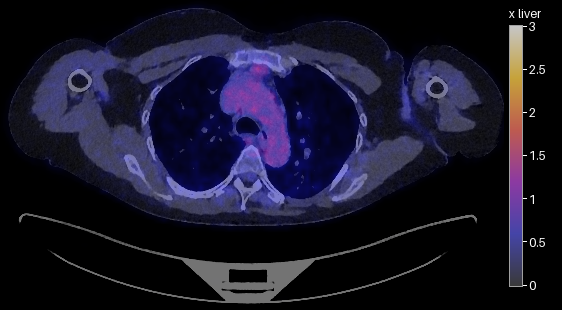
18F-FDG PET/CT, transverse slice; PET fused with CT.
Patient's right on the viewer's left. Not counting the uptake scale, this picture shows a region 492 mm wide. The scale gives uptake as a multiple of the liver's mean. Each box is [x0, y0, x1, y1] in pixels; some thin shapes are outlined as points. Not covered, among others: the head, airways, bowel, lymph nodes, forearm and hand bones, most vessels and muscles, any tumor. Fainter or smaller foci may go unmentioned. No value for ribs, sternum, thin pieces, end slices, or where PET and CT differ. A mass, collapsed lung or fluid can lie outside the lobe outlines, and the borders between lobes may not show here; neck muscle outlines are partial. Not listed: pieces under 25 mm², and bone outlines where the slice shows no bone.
Thoracic level.
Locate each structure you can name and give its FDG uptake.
Outlined structures:
Right lower lobe: outline 231,162 229,172 220,183 204,190 187,189 190,185 209,178
Left upper lobe: [268, 64, 359, 198]; mean uptake 0.3 times the liver's
Right upper lobe: [148, 55, 243, 187]; mean uptake 0.2 times the liver's
Aorta: [242, 82, 289, 167]; mean uptake 0.9 times the liver's
Left deep back muscles: [250, 191, 274, 207]; mean uptake 0.5 times the liver's
Right deep back muscles: [216, 190, 240, 207]; mean uptake 0.3 times the liver's
Left humerus: [426, 76, 448, 97]; mean uptake 0.1 times the liver's
Right humerus: [67, 69, 91, 91]; mean uptake 0.1 times the liver's
Left scapula: [334, 176, 366, 201]
Right scapula: outline 125,156 132,156 140,167 144,180 152,190 159,195 170,196 169,200 159,197 154,192 152,194 150,188 137,175 130,172 125,163
Sternum: [233, 49, 283, 70]
Vertebrae (parts of two levels): [234, 147, 263, 172] and [234, 178, 243, 186] and [253, 178, 261, 187] and [214, 188, 227, 197] and [241, 190, 252, 210] and [265, 190, 279, 201]; mean uptake 0.6 times the liver's
Right ribs: [183, 56, 200, 70] and [150, 87, 162, 98] and [143, 110, 148, 124] and [147, 137, 155, 159] and outline 232,170 234,177 224,188 214,195 197,198 176,193 167,179 169,177 189,191 206,191 221,183
Left ribs: [316, 65, 334, 79] and [347, 91, 356, 102] and [360, 114, 366, 126] and [357, 134, 362, 150] and [329, 165, 346, 190] and [261, 172, 284, 201]